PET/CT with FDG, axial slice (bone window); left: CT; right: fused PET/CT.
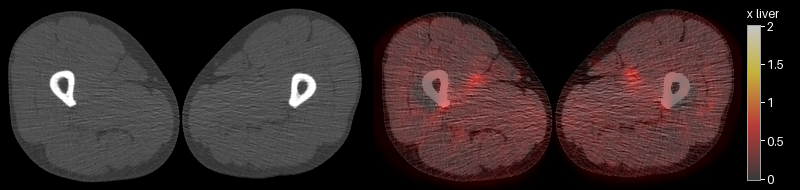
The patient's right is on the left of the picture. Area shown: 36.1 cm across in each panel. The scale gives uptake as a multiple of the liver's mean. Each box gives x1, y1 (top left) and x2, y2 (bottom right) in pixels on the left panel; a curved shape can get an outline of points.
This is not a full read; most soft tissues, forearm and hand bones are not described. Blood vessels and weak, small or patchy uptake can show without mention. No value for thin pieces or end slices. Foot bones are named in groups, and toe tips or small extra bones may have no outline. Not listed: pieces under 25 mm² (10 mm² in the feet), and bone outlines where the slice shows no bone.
Thighs.
Left femur, x1=288 y1=72 x2=316 y2=108, about 0.2 x liver. Right femur x1=49 y1=69 x2=75 y2=107: about 0.3 x liver.